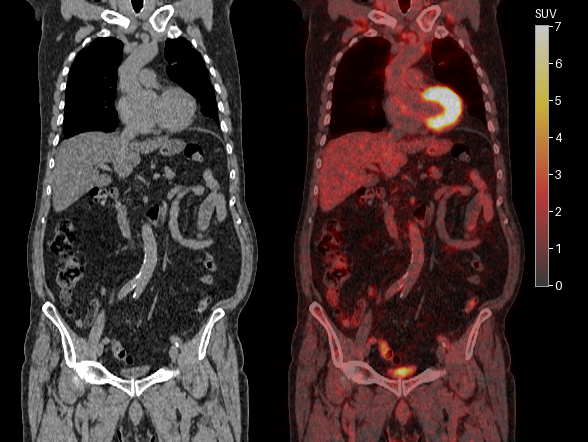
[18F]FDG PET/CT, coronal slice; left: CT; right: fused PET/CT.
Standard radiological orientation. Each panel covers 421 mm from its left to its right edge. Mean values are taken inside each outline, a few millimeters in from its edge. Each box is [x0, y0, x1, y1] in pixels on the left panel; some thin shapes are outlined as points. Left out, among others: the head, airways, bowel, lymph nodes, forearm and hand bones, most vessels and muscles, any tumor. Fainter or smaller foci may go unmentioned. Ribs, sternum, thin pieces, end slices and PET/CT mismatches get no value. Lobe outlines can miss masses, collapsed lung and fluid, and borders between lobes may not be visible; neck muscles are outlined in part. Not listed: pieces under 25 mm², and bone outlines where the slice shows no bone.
The plane lies in the middle of the trunk.
Bladder [120, 365, 148, 377]: SUV up to 6.5 here. Liver, [52, 133, 166, 211], mean SUV 1.9. The lower lobe of the right lung is at outline 84,127 115,128 110,132 104,132 103,130 85,130 84,132 78,132 77,134 73,134 72,136 65,138 67,135 70,135 78,129 83,129. The middle lobe of the right lung is at [63, 92, 117, 136], mean SUV 0.3, well below the liver. Upper lobe of the left lung [165, 37, 217, 121]: mean SUV 0.5, well below the liver. The upper lobe of the right lung is at [66, 37, 121, 93], mean SUV 0.4, well below the liver. Pancreas [164, 167, 175, 179] and [120, 206, 124, 209]: mean SUV 1.2, below the liver. The stomach with its contents is at [159, 139, 185, 154], mean SUV 1.9, similar to the liver. The left lobe of the thyroid is at [139, 0, 152, 18], mean SUV 1.4, below the liver. Right lobe of the thyroid, [122, 0, 138, 18], mean SUV 1.4, below the liver. Heart muscle, outline 167,86 180,86 192,96 195,103 192,123 177,132 159,130 153,123 153,120 155,120 163,125 178,125 187,117 189,103 184,96 180,93 159,96 160,90, mean SUV 5.9, well above the liver. Right atrium [116, 97, 150, 132]: mean SUV 1.2, below the liver. Left ventricle [148, 94, 188, 124]: mean SUV 4.9, well above the liver. Aorta [118, 43, 156, 108] and [139, 223, 156, 280]: mean SUV 1.4, below the liver. Left common iliac artery: [134, 281, 145, 299]. The left external iliac artery is at [169, 335, 181, 347]. Right iliac artery [118, 277, 140, 299]: mean SUV 1.4, below the liver. Right external iliac artery at [103, 337, 108, 342]. Left external iliac vein, [169, 345, 177, 360], mean SUV 0.7, well below the liver. The right external iliac vein is at [96, 343, 103, 355]. The IVC is at [120, 127, 135, 141], mean SUV 1.0, below the liver. The portal or splenic vein is at [97, 163, 111, 169] and [153, 172, 159, 179]. Pulmonary artery, [139, 69, 155, 85], mean SUV 1.6, below the liver. Right gluteus medius, [31, 330, 48, 372], mean SUV 0.9. Left gluteus minimus [209, 326, 222, 359]: mean SUV 1.0. The right gluteus minimus is at [47, 318, 59, 374], mean SUV 0.7. Left iliopsoas muscle [178, 320, 208, 398]: mean SUV 1.1. Right iliopsoas muscle [64, 318, 101, 360] and [59, 388, 77, 404]: mean SUV 1.1. Left pelvic bone, outline 159,369 178,372 168,379 151,383 137,396 135,380 152,375, mean SUV 1.3. The left iliac bone is at outline 217,307 222,309 223,316 213,322 204,355 201,359 198,359 198,348 206,330 207,322, mean SUV 1.3. Right iliac bone, acetabulum and pubis, outline 45,302 53,305 56,316 67,331 72,343 74,359 76,361 97,361 111,375 117,376 122,380 131,380 133,384 133,394 131,396 125,390 111,383 89,383 85,381 84,377 80,377 72,366 68,366 64,357 59,328 43,312 43,303, mean SUV 1.3. Left clavicle [150, 6, 172, 31]: mean SUV 1.8. Right clavicle [101, 9, 128, 27]: mean SUV 1.6. Right femur at [73, 375, 78, 383]. The right ribs are at [98, 30, 108, 36] and [82, 39, 88, 46] and [69, 52, 73, 61] and [62, 67, 67, 74] and [60, 82, 65, 91] and [59, 101, 63, 109] and [57, 114, 62, 124] and [52, 137, 58, 143] and [49, 157, 53, 168] and [47, 185, 49, 194] and [41, 219, 44, 222]. The left ribs are at [170, 26, 180, 38] and [192, 41, 195, 48] and [204, 54, 208, 63] and [210, 67, 214, 76] and [214, 84, 219, 93] and [218, 103, 222, 111] and [221, 122, 225, 130] and [226, 144, 230, 153] and [230, 169, 234, 177] and [229, 197, 234, 203].
Increased uptake in or close to the bladder lies at [128, 369, 142, 375]; SUV up to 6.5 here.
A focus of increased uptake lies in the lower neck or upper chest, right of the midline, at [92, 19, 98, 31]; SUV up to 3.2 here. There is a focus of increased uptake in the chest, near the midline (SUV up to 2.7 here), at [135, 34, 138, 38].